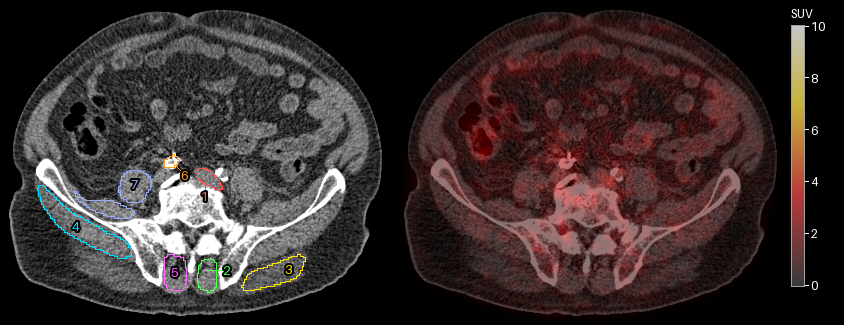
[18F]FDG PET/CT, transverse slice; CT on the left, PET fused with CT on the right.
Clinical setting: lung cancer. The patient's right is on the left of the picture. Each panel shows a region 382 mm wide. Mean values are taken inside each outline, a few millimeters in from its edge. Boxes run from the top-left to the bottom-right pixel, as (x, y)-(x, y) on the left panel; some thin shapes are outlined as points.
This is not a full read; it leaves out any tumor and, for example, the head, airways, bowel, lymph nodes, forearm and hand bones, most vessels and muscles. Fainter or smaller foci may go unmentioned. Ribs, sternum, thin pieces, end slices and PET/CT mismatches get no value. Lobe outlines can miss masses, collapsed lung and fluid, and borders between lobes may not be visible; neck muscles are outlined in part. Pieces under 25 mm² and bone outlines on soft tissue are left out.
Pelvic level.
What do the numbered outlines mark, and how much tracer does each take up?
1: left iliac vein, mean SUV 2.3
2: left paraspinal muscles, mean SUV 0.9
3: left gluteus maximus, mean SUV 0.6
4: right gluteus medius, mean SUV 0.8
5: right paraspinal muscles, mean SUV 0.7
6: right iliac artery
7: right psoas and iliacus, mean SUV 1.1
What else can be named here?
Left iliac artery: (215, 168)-(230, 181)
Right iliac vein: (154, 168)-(168, 184)
Right gluteus maximus: (72, 248)-(140, 290); mean SUV 0.5
Left gluteus medius: outline (335, 194) (340, 196) (339, 210) (327, 229) (313, 242) (277, 258) (254, 259) (255, 250) (261, 243) (307, 220) (327, 205); mean SUV 0.9
Left iliacus muscle: outline (320, 174) (319, 189) (305, 209) (277, 221) (254, 222) (255, 214) (266, 203) (290, 199); mean SUV 1.1
Left psoas muscle: (231, 168)-(262, 204); mean SUV 1.0
Left iliac bone: outline (330, 169) (338, 170) (343, 176) (343, 191) (337, 191) (307, 217) (256, 243) (247, 255) (246, 266) (237, 281) (222, 287) (219, 268) (231, 248) (247, 234) (248, 227) (280, 227) (298, 218) (313, 203); mean SUV 1.3
Right iliac bone: outline (43, 159) (54, 164) (71, 197) (89, 212) (112, 222) (137, 219) (141, 238) (151, 245) (161, 264) (160, 283) (152, 283) (142, 275) (136, 264) (135, 251) (118, 232) (70, 206) (39, 180) (36, 167); mean SUV 1.3
Sacrum: (138, 219)-(177, 244) and (227, 225)-(243, 244); mean SUV 1.3
Vertebra: (155, 184)-(232, 230) and (198, 238)-(212, 254) and (169, 242)-(183, 254); mean SUV 1.8